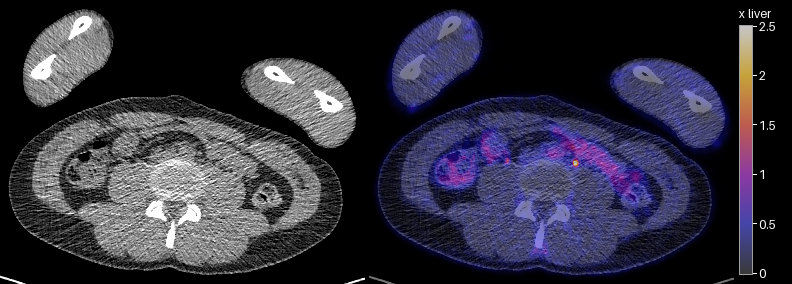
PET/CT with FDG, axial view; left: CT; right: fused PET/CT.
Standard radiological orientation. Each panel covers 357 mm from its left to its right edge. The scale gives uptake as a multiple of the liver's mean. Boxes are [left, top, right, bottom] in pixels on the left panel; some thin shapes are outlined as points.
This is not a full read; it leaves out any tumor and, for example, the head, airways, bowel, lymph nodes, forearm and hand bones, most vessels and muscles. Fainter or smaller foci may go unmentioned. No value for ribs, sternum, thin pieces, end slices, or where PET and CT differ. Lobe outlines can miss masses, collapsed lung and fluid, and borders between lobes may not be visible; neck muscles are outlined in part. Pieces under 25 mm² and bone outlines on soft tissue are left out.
Abdomen.
Left paraspinal muscles, [178, 219, 244, 261], about 0.2 x liver. The right paraspinal muscles are at [98, 214, 163, 258], about 0.2 x liver. The left psoas muscle is at [206, 167, 242, 209], about 0.2 x liver. Right psoas muscle [109, 162, 148, 203]: about 0.2 x liver. Vertebrae (parts of two levels) at [147, 202, 159, 212] and [190, 205, 199, 219] and [150, 207, 164, 219] and [179, 208, 196, 222] and [166, 223, 174, 246].